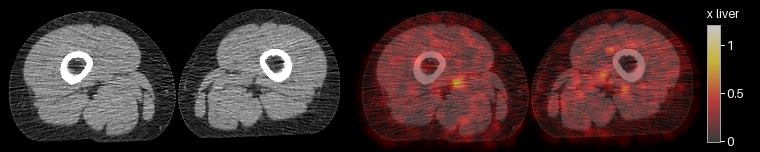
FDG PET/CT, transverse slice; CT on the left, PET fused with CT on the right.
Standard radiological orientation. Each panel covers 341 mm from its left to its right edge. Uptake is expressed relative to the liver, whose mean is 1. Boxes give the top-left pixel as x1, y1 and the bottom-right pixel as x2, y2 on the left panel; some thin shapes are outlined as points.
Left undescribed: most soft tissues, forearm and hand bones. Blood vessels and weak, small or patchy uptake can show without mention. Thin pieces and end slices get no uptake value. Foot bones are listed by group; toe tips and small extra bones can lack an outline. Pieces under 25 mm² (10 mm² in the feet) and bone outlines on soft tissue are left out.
Thighs.
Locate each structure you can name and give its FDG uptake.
[{"structure": "left femur", "location": "x1=260 y1=48 x2=291 y2=82", "uptake": "mean uptake 0.1 times the liver's"}, {"structure": "right femur", "location": "x1=60 y1=50 x2=92 y2=84", "uptake": "mean uptake 0.2 times the liver's"}]